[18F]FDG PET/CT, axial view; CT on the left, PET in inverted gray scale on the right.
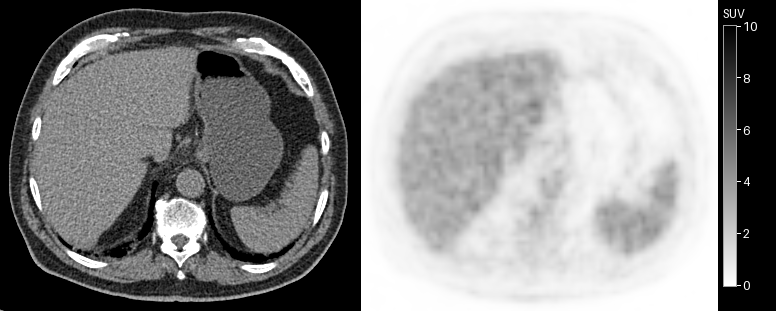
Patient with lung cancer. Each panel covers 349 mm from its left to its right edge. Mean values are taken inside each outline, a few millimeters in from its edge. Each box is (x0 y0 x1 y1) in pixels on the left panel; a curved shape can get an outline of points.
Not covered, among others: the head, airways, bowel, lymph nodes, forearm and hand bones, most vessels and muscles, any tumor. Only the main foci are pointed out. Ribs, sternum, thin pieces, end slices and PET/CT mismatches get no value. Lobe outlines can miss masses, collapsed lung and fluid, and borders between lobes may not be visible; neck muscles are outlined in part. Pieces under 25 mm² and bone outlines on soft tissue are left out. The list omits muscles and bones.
Level of the lung bases and upper abdomen.
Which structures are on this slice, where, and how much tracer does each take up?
The liver is at (35 46 198 248), mean SUV 3.2. Lower lobe of the left lung: (229 249 264 261). Lower lobe of the right lung at (140 212 151 237) and (112 249 125 256). Spleen (231 146 318 253): mean SUV 3.2. Stomach with its contents, (194 48 282 200), mean SUV 0.7. Aorta, (175 168 204 197), mean SUV 2.5. The IVC is at (143 148 154 156).